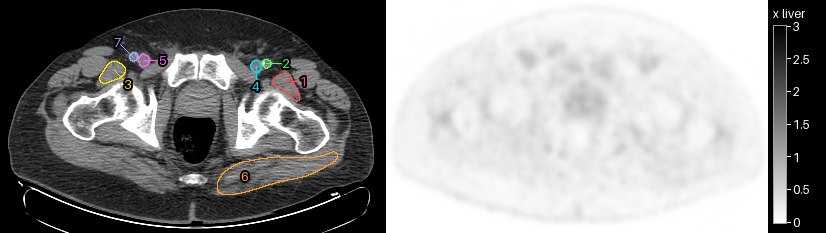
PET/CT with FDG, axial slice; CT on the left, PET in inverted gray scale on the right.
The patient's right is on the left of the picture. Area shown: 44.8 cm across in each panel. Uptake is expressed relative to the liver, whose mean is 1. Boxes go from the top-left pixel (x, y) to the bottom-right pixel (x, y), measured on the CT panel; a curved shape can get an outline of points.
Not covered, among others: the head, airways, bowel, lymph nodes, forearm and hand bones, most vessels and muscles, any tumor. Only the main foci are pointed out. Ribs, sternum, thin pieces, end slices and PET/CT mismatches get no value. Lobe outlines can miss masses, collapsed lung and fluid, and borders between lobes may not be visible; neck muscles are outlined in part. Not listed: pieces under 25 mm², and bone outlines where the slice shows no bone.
Pelvis.
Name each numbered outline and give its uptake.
1: left iliopsoas muscle, about 0.2 x liver
2: left femoral artery
3: right iliopsoas muscle, about 0.3 x liver
4: left femoral vein
5: right femoral vein
6: left gluteus maximus, about 0.2 x liver
7: right femoral artery
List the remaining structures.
Right gluteus maximus: (51, 134) to (170, 192); about 0.3 x liver
Left acetabulum and ischium: (235, 101) to (267, 149); about 0.4 x liver
Left pubis: (199, 55) to (230, 89); about 0.5 x liver
Right acetabulum and ischium: (122, 91) to (157, 147); about 0.4 x liver
Right pubis: (166, 54) to (197, 86); about 0.5 x liver
Coccyx or lowest sacrum: (184, 174) to (202, 183)
Left femur: (251, 90) to (328, 153); about 0.2 x liver
Right femur: (63, 82) to (144, 139); about 0.2 x liver